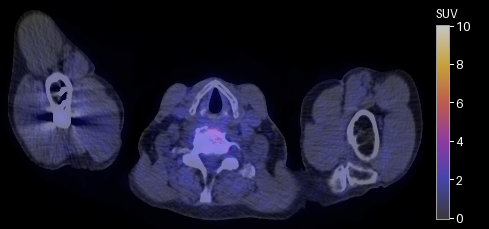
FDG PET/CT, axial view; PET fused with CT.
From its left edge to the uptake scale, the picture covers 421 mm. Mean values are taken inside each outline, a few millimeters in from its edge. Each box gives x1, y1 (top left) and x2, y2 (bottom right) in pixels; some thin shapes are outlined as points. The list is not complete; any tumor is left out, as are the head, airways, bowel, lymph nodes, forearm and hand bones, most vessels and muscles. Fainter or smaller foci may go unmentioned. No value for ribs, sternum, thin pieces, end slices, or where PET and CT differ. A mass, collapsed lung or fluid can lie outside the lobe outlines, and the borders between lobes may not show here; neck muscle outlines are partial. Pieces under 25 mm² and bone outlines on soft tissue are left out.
Lower neck.
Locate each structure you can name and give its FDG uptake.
[{"structure": "left deep back muscles (part)", "location": "x1=214 y1=174 x2=246 y2=201", "uptake": "SUVmean 1.2"}, {"structure": "right deep back muscles (part)", "location": "x1=170 y1=168 x2=198 y2=196", "uptake": "SUVmean 1.3"}, {"structure": "left clavicle", "location": "x1=329 y1=166 x2=346 y2=191", "uptake": "SUVmean 0.9"}, {"structure": "left humerus", "location": "x1=347 y1=109 x2=379 y2=163", "uptake": "SUVmean 0.4"}, {"structure": "right humerus", "location": "x1=46 y1=72 x2=72 y2=129", "uptake": "SUVmean 0.8"}, {"structure": "left scapula", "location": "x1=345 y1=162 x2=377 y2=184", "uptake": "SUVmean 0.6"}, {"structure": "vertebrae (parts of two levels)", "location": "outline 208,131 223,133 225,140 237,143 238,147 231,144 226,152 197,154 206,169 205,181 201,169 185,164 184,153 173,152 173,149 192,149 196,133 and x1=227 y1=159 x2=238 y2=167 and x1=216 y1=160 x2=235 y2=173 and x1=241 y1=163 x2=253 y2=176 and x1=201 y1=179 x2=213 y2=201", "uptake": "SUVmean 2.2"}]